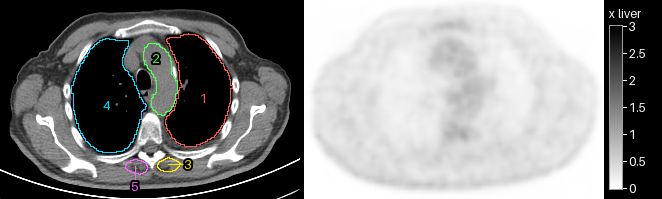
[18F]FDG PET/CT, axial slice; left: CT; right: PET, darker meaning more uptake.
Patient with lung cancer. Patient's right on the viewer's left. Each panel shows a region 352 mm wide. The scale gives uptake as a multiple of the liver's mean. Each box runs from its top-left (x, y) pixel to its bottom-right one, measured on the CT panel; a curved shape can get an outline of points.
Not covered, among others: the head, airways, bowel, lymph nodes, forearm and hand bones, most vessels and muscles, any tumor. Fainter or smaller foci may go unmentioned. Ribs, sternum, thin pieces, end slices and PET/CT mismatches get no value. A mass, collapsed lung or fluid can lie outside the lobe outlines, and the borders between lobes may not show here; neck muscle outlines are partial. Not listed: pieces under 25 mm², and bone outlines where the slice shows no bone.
Chest.
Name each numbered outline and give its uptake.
1: left upper lobe, mean uptake 0.2 times the liver's
2: aorta, mean uptake 0.7 times the liver's
3: left deep back muscles
4: right upper lobe, mean uptake 0.2 times the liver's
5: right deep back muscles, mean uptake 0.4 times the liver's
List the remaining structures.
Left scapula: outline (255, 105) (265, 107) (253, 116) (250, 129) (236, 146) (236, 151) (242, 157) (237, 160) (219, 158) (208, 165) (211, 154) (229, 149) (248, 129) (250, 110)
Right scapula: outline (37, 115) (52, 118) (58, 141) (72, 153) (91, 162) (96, 169) (96, 175) (85, 167) (70, 171) (62, 168) (68, 162) (68, 156) (56, 143) (50, 128) (37, 121)
Sternum: (123, 20) to (172, 35)
Vertebrae (parts of two levels): (145, 113) to (157, 119) and (138, 118) to (161, 144) and (138, 153) to (163, 166); mean uptake 0.8 times the liver's
Right ribs: (77, 45) to (89, 64) and (64, 85) to (69, 98) and (66, 105) to (72, 119) and (72, 129) to (82, 147) and outline (135, 146) (138, 147) (136, 152) (116, 162) (108, 162) (98, 158) (102, 156) (121, 155) (130, 151)
Left ribs: (208, 40) to (221, 58) and (232, 79) to (238, 92) and (231, 100) to (237, 113) and (221, 122) to (230, 138) and (171, 146) to (215, 159)